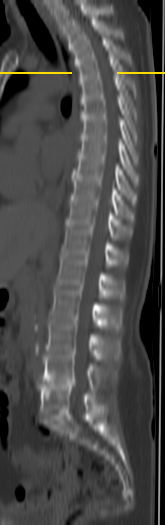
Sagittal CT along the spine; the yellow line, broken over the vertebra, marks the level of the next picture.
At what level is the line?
The slice is at T4.
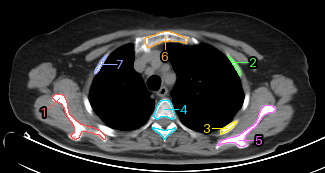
CT, axial slice, soft-tissue window.
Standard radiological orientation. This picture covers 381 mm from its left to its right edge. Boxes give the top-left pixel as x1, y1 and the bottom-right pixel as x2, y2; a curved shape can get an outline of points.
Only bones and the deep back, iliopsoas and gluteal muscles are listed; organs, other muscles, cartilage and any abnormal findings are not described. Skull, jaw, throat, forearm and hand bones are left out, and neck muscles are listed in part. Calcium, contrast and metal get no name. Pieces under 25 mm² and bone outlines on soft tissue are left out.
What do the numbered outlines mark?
1: right scapula
2: left 2nd rib
3: left 4th rib
4: T4 vertebra
5: left scapula
6: sternum
7: right 2nd rib
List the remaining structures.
Part of T5: x1=152 y1=123 x2=160 y2=128 and x1=168 y1=123 x2=175 y2=128
Left 3rd rib: x1=243 y1=95 x2=248 y2=109
Right 3rd rib: x1=84 y1=99 x2=91 y2=113
Right 4th rib: x1=101 y1=126 x2=114 y2=135
Left deep back muscles: x1=168 y1=132 x2=190 y2=147
Right deep back muscles: x1=138 y1=131 x2=161 y2=146